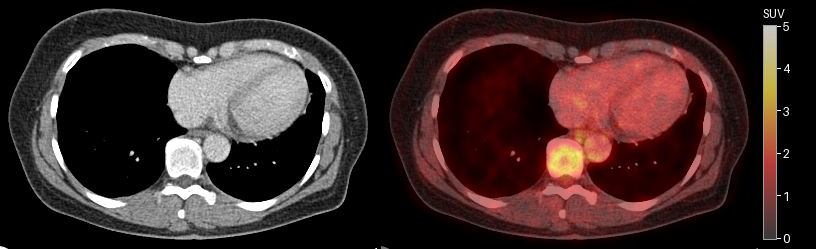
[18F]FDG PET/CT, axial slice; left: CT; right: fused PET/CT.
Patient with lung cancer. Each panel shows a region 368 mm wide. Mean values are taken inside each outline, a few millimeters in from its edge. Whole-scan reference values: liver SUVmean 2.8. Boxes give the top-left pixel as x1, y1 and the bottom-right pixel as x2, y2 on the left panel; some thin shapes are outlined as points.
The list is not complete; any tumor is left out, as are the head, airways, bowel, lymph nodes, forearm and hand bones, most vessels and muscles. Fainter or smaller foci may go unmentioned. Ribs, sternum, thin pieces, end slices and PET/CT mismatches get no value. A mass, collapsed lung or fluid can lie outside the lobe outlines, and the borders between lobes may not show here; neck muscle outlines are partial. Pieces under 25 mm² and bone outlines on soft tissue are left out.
Chest.
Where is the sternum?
At x1=195 y1=56 x2=209 y2=62.
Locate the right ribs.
At x1=63 y1=53 x2=79 y2=72 and x1=51 y1=97 x2=57 y2=117 and x1=52 y1=141 x2=65 y2=169 and x1=89 y1=195 x2=125 y2=206.
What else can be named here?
Vertebrae (parts of two levels): x1=166 y1=140 x2=200 y2=177 and x1=158 y1=186 x2=214 y2=203 and x1=178 y1=210 x2=184 y2=217; SUVmean about 3.1
Left deep back muscles: x1=188 y1=198 x2=239 y2=225; SUVmean about 0.9
Left ribs: x1=286 y1=47 x2=299 y2=57 and x1=318 y1=73 x2=330 y2=92 and x1=322 y1=113 x2=328 y2=136 and x1=300 y1=157 x2=317 y2=185 and x1=237 y1=201 x2=273 y2=209
Left lower lobe: x1=208 y1=115 x2=322 y2=200; SUVmean about 0.6, well below the liver
Inferior vena cava: x1=174 y1=115 x2=200 y2=128
Right deep back muscles: x1=129 y1=197 x2=179 y2=225; SUVmean about 0.9
Aorta: x1=203 y1=135 x2=230 y2=162; SUVmean about 2.0, below the liver
Left ventricle: x1=229 y1=69 x2=299 y2=129; SUVmean about 1.6, below the liver
Right atrium: x1=168 y1=73 x2=217 y2=123; SUVmean about 1.6, below the liver
Right middle lobe: x1=81 y1=44 x2=174 y2=103; SUVmean about 0.5, well below the liver
Left upper lobe: x1=306 y1=72 x2=324 y2=114
Right ventricle: x1=191 y1=52 x2=281 y2=103; SUVmean about 1.5, below the liver
Right lower lobe: x1=57 y1=60 x2=184 y2=197; SUVmean about 0.5, well below the liver
Myocardium: outline 278,61 294,64 304,72 308,84 304,111 294,125 277,136 246,139 226,122 221,114 221,100 252,72; SUVmean about 1.5, below the liver